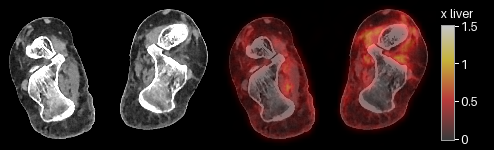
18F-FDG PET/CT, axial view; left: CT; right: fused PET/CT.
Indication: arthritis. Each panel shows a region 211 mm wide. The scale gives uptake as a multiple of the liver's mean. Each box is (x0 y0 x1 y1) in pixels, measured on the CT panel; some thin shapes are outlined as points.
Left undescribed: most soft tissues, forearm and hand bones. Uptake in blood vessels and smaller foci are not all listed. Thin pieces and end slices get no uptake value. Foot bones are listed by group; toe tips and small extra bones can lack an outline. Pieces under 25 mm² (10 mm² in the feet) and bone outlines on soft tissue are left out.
The slice passes through the ankles or feet.
Left tarsal bones, (139 23 187 113), mean uptake 0.1 times the liver's. Right tarsal bones, (25 37 74 120), mean uptake 0.1 times the liver's.